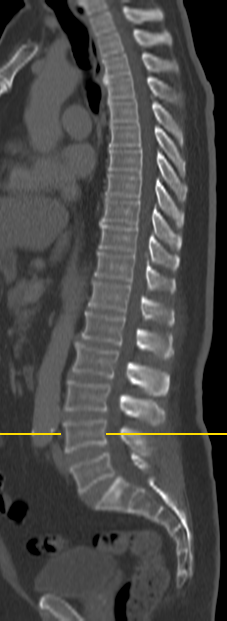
Sagittal CT along the spine; the yellow line, broken over the vertebra, marks the level of the next picture.
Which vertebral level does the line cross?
Level: L4.
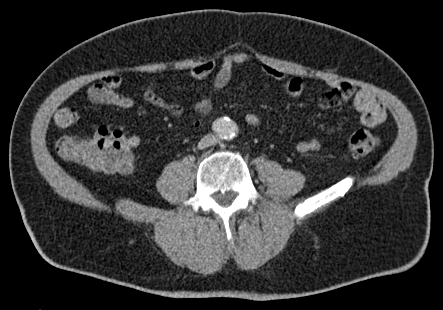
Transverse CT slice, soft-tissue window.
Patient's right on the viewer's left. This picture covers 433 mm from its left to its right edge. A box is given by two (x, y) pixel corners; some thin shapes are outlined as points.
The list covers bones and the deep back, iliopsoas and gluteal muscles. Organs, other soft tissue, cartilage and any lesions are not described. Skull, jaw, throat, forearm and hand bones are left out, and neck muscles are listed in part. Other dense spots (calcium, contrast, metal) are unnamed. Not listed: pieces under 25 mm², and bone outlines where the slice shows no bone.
The L4 vertebra is at (187, 153)-(257, 238). The left ilium is at outline (349, 176) (352, 184) (343, 194) (300, 218) (296, 217) (295, 208) (305, 199) (328, 190). Left deep back muscles at (235, 207)-(292, 266). Right deep back muscles: (156, 213)-(224, 269). Left psoas at (256, 158)-(300, 195). Right psoas: (161, 158)-(194, 200).